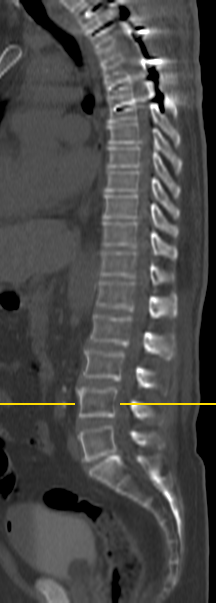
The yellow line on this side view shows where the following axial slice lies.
Level: L4.
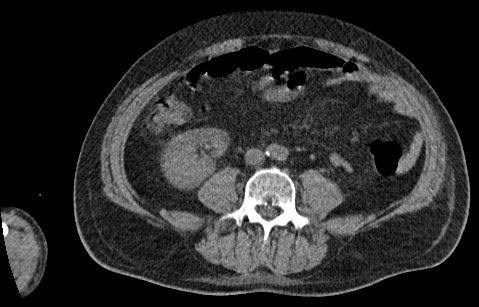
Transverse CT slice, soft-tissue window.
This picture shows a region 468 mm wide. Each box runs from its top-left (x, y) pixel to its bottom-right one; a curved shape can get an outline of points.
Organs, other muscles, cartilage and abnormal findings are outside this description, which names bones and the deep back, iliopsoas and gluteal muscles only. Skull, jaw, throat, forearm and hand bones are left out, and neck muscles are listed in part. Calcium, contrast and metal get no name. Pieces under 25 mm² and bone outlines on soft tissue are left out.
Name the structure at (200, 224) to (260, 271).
Right deep back muscles.
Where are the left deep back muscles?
At (271, 229) to (327, 273).
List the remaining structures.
Left psoas: (301, 171) to (339, 216)
L4 vertebra: (222, 170) to (307, 239)
Right psoas: (198, 168) to (239, 210)